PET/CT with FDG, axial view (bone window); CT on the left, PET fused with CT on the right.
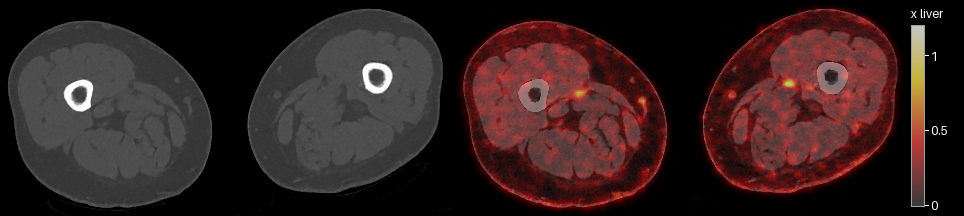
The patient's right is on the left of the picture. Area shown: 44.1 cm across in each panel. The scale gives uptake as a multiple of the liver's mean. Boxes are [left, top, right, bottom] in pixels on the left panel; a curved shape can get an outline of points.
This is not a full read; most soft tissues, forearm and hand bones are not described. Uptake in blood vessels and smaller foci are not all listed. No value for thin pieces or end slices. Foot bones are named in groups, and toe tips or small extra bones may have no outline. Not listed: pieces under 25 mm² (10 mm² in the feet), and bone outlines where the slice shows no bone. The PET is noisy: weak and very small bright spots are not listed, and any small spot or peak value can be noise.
Thighs.
Left femur [362, 61, 394, 94]: mean uptake 0.1 times the liver's. The right femur is at [63, 78, 93, 111], mean uptake 0.1 times the liver's.